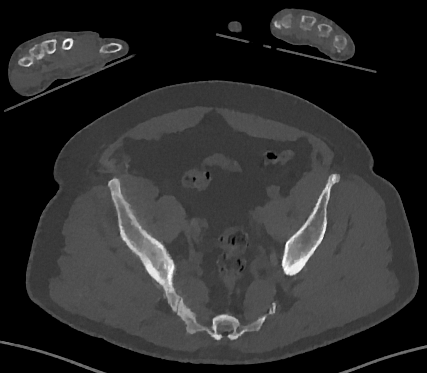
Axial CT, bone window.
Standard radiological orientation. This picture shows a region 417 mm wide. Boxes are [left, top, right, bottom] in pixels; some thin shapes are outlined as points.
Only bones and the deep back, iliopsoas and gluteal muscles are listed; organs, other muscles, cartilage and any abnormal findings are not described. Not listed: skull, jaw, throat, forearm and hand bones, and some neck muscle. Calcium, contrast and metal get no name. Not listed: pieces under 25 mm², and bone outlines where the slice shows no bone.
Pelvis.
[{"structure": "left iliac bone", "location": "outline 331,174 339,175 339,179 330,189 327,230 304,268 288,276 282,267 286,242 314,210"}, {"structure": "right iliac bone", "location": "outline 113,177 118,179 122,198 129,203 139,224 161,243 172,260 175,268 173,290 178,295 176,310 169,305 162,286 148,274 139,257 120,237 117,212 108,187 108,180"}, {"structure": "sacrum", "location": "outline 180,298 203,328 210,328 212,318 222,314 236,318 242,326 259,318 265,319 259,330 246,331 238,339 229,339 228,330 219,332 219,340 205,331 188,333 186,324 177,314"}, {"structure": "left gluteus maximus", "location": "outline 382,263 394,283 391,294 383,302 277,345 264,346 258,342 259,332 268,321"}, {"structure": "right gluteus maximus", "location": "outline 65,264 70,264 94,286 106,287 127,300 177,318 183,324 186,342 181,346 156,342 65,305 54,294 54,283"}, {"structure": "left gluteus medius", "location": "[299, 186, 384, 291]"}, {"structure": "right gluteus medius", "location": "[67, 196, 149, 296]"}, {"structure": "left gluteus minimus", "location": "[316, 186, 351, 262]"}, {"structure": "right gluteus minimus", "location": "outline 98,189 106,190 118,234 137,256 143,271 131,268 105,239 94,203 94,192"}, {"structure": "left iliopsoas muscle", "location": "[262, 169, 327, 235]"}, {"structure": "right iliopsoas muscle", "location": "[122, 176, 183, 237]"}]